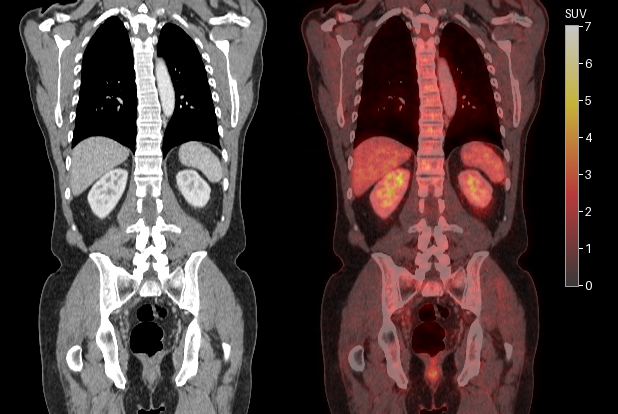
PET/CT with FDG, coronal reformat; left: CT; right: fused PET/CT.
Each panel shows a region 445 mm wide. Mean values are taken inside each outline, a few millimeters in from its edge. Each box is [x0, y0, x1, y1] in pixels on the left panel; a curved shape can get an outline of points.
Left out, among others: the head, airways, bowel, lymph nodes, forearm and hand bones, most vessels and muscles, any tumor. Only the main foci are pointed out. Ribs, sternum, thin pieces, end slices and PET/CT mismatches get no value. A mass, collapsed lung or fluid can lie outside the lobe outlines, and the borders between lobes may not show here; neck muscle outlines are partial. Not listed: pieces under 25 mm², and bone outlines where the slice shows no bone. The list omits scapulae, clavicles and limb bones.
The plane lies in the back part of the trunk.
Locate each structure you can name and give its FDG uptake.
Outlined structures:
- Left kidney: [176, 170, 210, 207]; SUVmean 2.8
- Right kidney: [87, 169, 127, 218]; SUVmean 3.1
- Liver: [70, 137, 128, 196]; SUVmean 2.5
- Left lower lobe: [157, 49, 219, 154]; SUVmean 0.6
- Right lower lobe: [71, 62, 136, 151]; SUVmean 0.6
- Left upper lobe: [157, 22, 202, 65]; SUVmean 0.5
- Right upper lobe: [81, 17, 132, 80]; SUVmean 0.4
- Spleen: [178, 140, 222, 183]; SUVmean 2.4
- Aorta: [154, 58, 174, 117]; SUVmean 1.7
- Left deep back muscles: [148, 0, 163, 12] and [167, 249, 177, 254]; SUVmean 0.7
- Right deep back muscles: [122, 0, 138, 12]; SUVmean 0.8
- Left gluteus maximus: [216, 373, 231, 413] and [223, 313, 241, 344]; SUVmean 0.7
- Right gluteus maximus: [70, 384, 86, 413] and [60, 318, 65, 331]; SUVmean 0.6
- Left gluteus medius: [199, 259, 236, 334]; SUVmean 1.1
- Right gluteus medius: [63, 259, 96, 344]; SUVmean 0.7
- Left psoas: [163, 184, 180, 220]; SUVmean 0.9
- Right psoas: [119, 182, 133, 226]; SUVmean 0.8
- Left hip bone: [175, 251, 206, 385]; SUVmean 1.2
- Right hip bone: [89, 253, 124, 387]; SUVmean 1.2
- Sacrum: [114, 266, 184, 306]; SUVmean 1.4
- Vertebrae (parts of 17 levels): [137, 4, 147, 12] and [122, 7, 155, 23] and [156, 7, 163, 14] and [131, 22, 136, 33] and [147, 24, 153, 33] and [134, 39, 152, 53] and [134, 54, 151, 66] and [134, 67, 152, 80] and [136, 79, 155, 93] and [137, 92, 159, 108] and [136, 109, 160, 121] and [136, 124, 161, 138] and [134, 140, 161, 154] and [134, 157, 162, 173] and [134, 178, 161, 196] and [137, 199, 141, 211] and [156, 199, 161, 211] and outline 158,217 161,217 166,225 173,225 179,230 160,229 159,248 152,237 152,229 and [127, 219, 147, 246] and [136, 234, 165, 265] and [133, 255, 147, 273] and [152, 255, 166, 273]; SUVmean 2.3
- Right ribs: outline 110,9 118,9 118,12 116,14 110,14 109,16 106,16 98,23 93,25 94,22 103,13 109,11 and [123, 22, 129, 29] and [82, 37, 88, 46] and [130, 37, 133, 44] and [75, 54, 80, 61] and [75, 66, 79, 74] and [74, 81, 79, 87] and [73, 96, 77, 104] and [70, 112, 74, 121] and [68, 131, 72, 141] and [66, 157, 69, 169] and [65, 189, 69, 198]
- Left ribs: [173, 15, 187, 27] and [156, 22, 164, 29] and [152, 37, 157, 42] and [196, 39, 202, 48] and [202, 54, 209, 61] and [205, 66, 212, 74] and [209, 79, 215, 87] and [211, 92, 217, 100] and [216, 109, 219, 117] and [218, 126, 222, 136] and [222, 150, 226, 160] and [224, 180, 228, 188]
Increased uptake in or close to the left kidney lies at [189, 184, 191, 190]; peak SUV 4.4 in this picture. On PET there is increased uptake at [105, 187, 110, 194], [106, 176, 108, 179] and [114, 174, 119, 184], in or next to the right kidney (highest among them: peak SUV 5.1 in this picture).